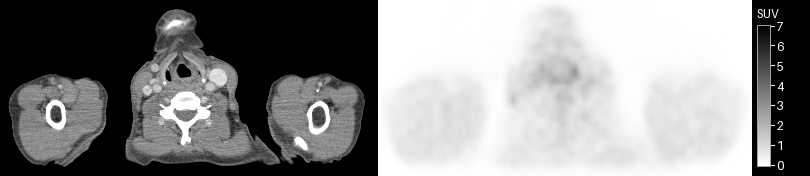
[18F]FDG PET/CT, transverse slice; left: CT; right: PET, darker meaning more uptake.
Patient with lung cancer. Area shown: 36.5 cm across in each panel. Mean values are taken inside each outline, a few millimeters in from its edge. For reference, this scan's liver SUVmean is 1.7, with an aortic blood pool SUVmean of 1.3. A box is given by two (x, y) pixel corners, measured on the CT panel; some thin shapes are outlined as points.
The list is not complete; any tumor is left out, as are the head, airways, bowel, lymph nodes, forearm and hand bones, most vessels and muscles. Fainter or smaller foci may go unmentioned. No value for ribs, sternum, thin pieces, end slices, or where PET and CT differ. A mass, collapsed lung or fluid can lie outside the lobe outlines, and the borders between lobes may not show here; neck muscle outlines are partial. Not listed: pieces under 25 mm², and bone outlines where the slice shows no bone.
Middle of the neck.
The left paraspinal muscles (part) are at (194, 128)-(208, 143). Right paraspinal muscles (part): (160, 133)-(173, 143). The left humerus is at (307, 101)-(329, 134), mean SUV 0.7. Right humerus (46, 100)-(65, 129): mean SUV 0.7. Left scapula at (295, 138)-(306, 149). Cervical vertebrae (parts of two levels): (177, 93)-(193, 96) and outline (176, 96) (182, 102) (198, 97) (199, 106) (203, 108) (210, 105) (208, 116) (196, 119) (188, 127) (190, 141) (182, 144) (183, 133) (176, 120) (160, 115) (163, 109) (160, 105) (168, 107).